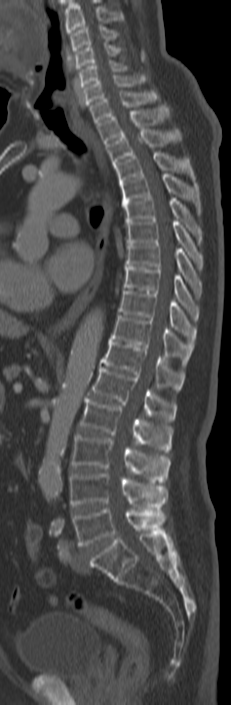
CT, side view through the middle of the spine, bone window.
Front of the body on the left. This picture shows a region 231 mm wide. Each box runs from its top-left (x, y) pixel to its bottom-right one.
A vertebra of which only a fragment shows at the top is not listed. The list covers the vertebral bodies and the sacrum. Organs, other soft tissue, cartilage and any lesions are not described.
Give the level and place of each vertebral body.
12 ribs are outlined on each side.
Numbering runs down from C1 and counts 12 vertebrae as thoracic, with or without ribs. That leaves four lumbar vertebrae above the sacrum. Other ways of numbering can give other names.
C2: (65, 3) to (84, 32) (with the dens). C3 at (71, 30) to (90, 48). C4: (76, 49) to (93, 65). C5 at (80, 66) to (97, 83). The C6 vertebra is at (85, 84) to (102, 101). The C7 vertebra is at (91, 102) to (111, 119). T1 at (98, 120) to (121, 140). The T2 vertebra is at (107, 139) to (131, 160). T3 at (116, 159) to (141, 179). The T4 vertebra is at (123, 179) to (148, 200). T5: (124, 198) to (154, 218). T6: (129, 222) to (157, 242). T7 at (129, 246) to (161, 266). T8: (126, 268) to (160, 290). T9 at (121, 292) to (156, 317). T10 at (113, 318) to (151, 344). T11: (105, 342) to (145, 372). The T12 vertebra is at (94, 369) to (134, 401). L1: (82, 402) to (121, 431). L2 at (73, 436) to (112, 466). L3: (70, 474) to (108, 503). L4: (73, 510) to (114, 545). Sacrum and coccyx: (90, 531) to (195, 680).